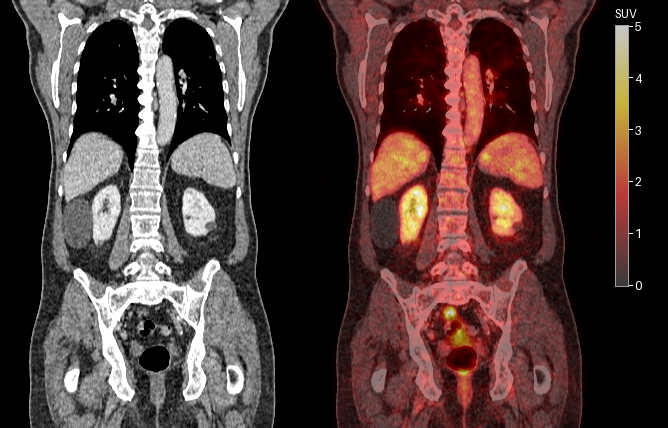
FDG PET/CT, coronal reformat; CT on the left, PET fused with CT on the right.
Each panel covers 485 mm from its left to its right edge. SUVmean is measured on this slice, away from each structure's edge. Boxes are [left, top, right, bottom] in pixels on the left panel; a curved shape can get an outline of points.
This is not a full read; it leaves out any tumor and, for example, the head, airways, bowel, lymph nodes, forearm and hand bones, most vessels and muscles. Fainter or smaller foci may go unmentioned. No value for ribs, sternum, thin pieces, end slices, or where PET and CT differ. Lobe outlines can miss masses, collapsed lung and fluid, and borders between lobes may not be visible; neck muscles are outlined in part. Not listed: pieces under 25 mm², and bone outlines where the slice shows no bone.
The plane lies in the back part of the trunk.
Structures:
- Left kidney: [181, 188, 214, 236]; mean SUV 3.0, above the liver
- Right kidney: [91, 184, 121, 243]; mean SUV 3.5, above the liver
- Liver: [63, 133, 122, 202]; mean SUV 2.5
- Lower lobe of the left lung: [167, 56, 229, 157]; mean SUV 0.6, well below the liver
- Lower lobe of the right lung: [68, 62, 138, 168]; mean SUV 0.6, well below the liver
- Upper lobe of the left lung: [162, 19, 215, 61]; mean SUV 0.5, well below the liver
- Upper lobe of the right lung: [78, 21, 137, 74]; mean SUV 0.5, well below the liver
- Spleen: [171, 133, 235, 187]; mean SUV 2.2, similar to the liver
- Aorta: [155, 54, 176, 145]; mean SUV 2.1, below the liver
- Left paraspinal muscles: [154, 0, 170, 8]; mean SUV 1.0
- Right paraspinal muscles: [124, 0, 140, 10]; mean SUV 0.8
- Left gluteus maximus: [246, 338, 256, 397] and [225, 415, 243, 427]; mean SUV 0.6
- Right gluteus maximus: [47, 329, 61, 376] and [53, 385, 67, 412] and [66, 417, 89, 427]; mean SUV 0.6
- Left gluteus medius: [208, 272, 252, 361]; mean SUV 0.7
- Right gluteus medius: [57, 280, 89, 346]; mean SUV 0.6
- Left gluteus minimus: [211, 336, 213, 339]
- Right gluteus minimus: [92, 313, 97, 333]
- Left psoas muscle: [162, 203, 180, 260]; mean SUV 0.8
- Left iliacus muscle: [190, 278, 199, 286]
- Right psoas muscle: [109, 203, 128, 267]; mean SUV 1.0
- Right iliacus muscle: [92, 282, 102, 296]
- Left iliac bone and ischium: outline 211,259 218,261 219,269 214,274 202,308 202,341 205,354 201,362 201,369 205,380 198,397 185,401 183,390 189,380 187,359 192,338 195,335 194,327 183,318 187,301 187,287 195,293 202,292 206,284 203,277 204,270; mean SUV 0.9
- Right pelvic bone: outline 75,268 79,268 83,275 86,276 88,286 94,297 102,298 106,287 108,287 107,305 116,319 111,333 114,343 121,353 125,380 133,390 130,401 124,401 119,397 108,382 111,370 108,362 101,354 101,332 98,313 87,296 84,287 73,277; mean SUV 0.9
- Sacrum: [108, 280, 186, 318]; mean SUV 1.2
- Left clavicle: [217, 0, 221, 1]
- Left femur: [227, 364, 242, 393]; mean SUV 0.4
- Right femur: [64, 368, 78, 391]
- Left scapula: outline 224,15 226,17 235,17 236,15 240,17 238,50 245,79 243,102 240,110 238,108 238,38 233,26 224,20; mean SUV 1.0
- Right scapula: outline 59,13 63,13 67,19 78,19 78,22 67,25 64,28 61,36 61,50 59,53 56,81 56,95 58,99 58,106 54,106 51,87 51,73 54,60 57,59 57,54 60,48 61,26 58,18; mean SUV 0.8
- Vertebrae (parts of 16 levels): [139, 4, 156, 14] and [122, 9, 142, 22] and [151, 9, 172, 23] and [138, 26, 159, 42] and [140, 43, 158, 57] and [139, 58, 156, 70] and [138, 71, 153, 85] and [141, 84, 151, 89] and [142, 94, 149, 98] and [142, 99, 149, 114] and [141, 115, 153, 130] and [139, 131, 155, 147] and [134, 150, 158, 166] and [131, 169, 161, 189] and [130, 191, 160, 211] and [131, 216, 159, 236] and [130, 238, 161, 256] and [124, 263, 169, 279]; mean SUV 1.8
- Right ribs: [113, 13, 116, 16] and [87, 24, 96, 33] and [133, 28, 136, 35] and [77, 43, 83, 53] and [73, 64, 78, 74] and [71, 83, 75, 93] and [71, 101, 75, 114] and [68, 126, 71, 136] and [63, 152, 65, 160] and [58, 186, 60, 194]
- Left ribs: [173, 9, 196, 20] and [159, 26, 163, 33] and [207, 28, 213, 37] and [216, 45, 221, 55] and [220, 64, 224, 72] and [223, 81, 227, 93] and [225, 99, 229, 112] and [227, 124, 231, 136] and [234, 152, 237, 162] and [237, 188, 240, 198]
On PET there is increased uptake at [192, 205, 199, 209], in or next to the left kidney (SUV up to 4.6 here). On PET there is increased uptake at [103, 222, 105, 228], [106, 190, 113, 196] and [109, 205, 116, 217], in or next to the right kidney (highest among them: peak above the display maximum of SUV 5).
There is also increased uptake at [140, 310, 146, 314] (peak above the display maximum of SUV 5), outside the named organs.